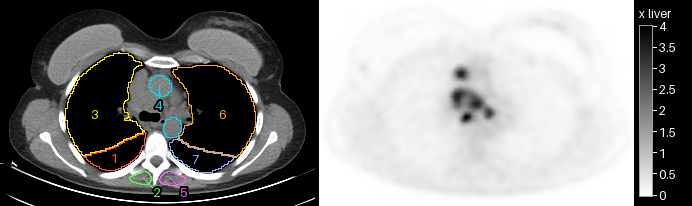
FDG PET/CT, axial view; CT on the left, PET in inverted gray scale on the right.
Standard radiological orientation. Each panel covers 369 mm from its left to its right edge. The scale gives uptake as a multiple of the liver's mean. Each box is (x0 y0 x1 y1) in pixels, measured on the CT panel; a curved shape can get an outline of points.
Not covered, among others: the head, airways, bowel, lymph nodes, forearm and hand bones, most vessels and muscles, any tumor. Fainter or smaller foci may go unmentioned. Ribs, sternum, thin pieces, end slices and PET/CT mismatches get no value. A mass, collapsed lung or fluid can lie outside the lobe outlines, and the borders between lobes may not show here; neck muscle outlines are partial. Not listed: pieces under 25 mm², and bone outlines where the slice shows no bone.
Chest.
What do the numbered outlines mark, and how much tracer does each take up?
1: right lower lobe, mean uptake 0.3 times the liver's
2: right deep back muscles
3: right upper lobe, mean uptake 0.2 times the liver's
4: aorta, mean uptake 0.7 times the liver's
5: left deep back muscles, mean uptake 0.3 times the liver's
6: left upper lobe, mean uptake 0.2 times the liver's
7: left lower lobe, mean uptake 0.3 times the liver's
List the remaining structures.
Left scapula: (233 132 276 174)
Right scapula: (40 132 84 174)
Sternum: (146 56 177 68)
Vertebrae (parts of two levels): (145 133 167 156) and (142 155 154 170) and (158 157 168 169) and (131 168 141 174) and (175 169 181 174) and (150 170 161 183)
Right ribs: (66 75 77 95) and (60 112 64 131) and (69 144 84 163) and outline 142,152 144,158 128,172 110,178 101,175 103,173 113,173 125,168 136,160
Left ribs: (247 83 256 102) and (256 113 262 132) and (236 142 253 164) and outline 168,153 188,169 199,174 221,174 216,178 197,178 183,172 168,158
A focus of increased uptake lies in the chest, near the midline, next to the aorta, at (131 87 176 123); peak above 4 times the liver's mean, the top of the scale. There is a focus of increased uptake in the chest, right of the midline, next to the right upper lobe and the aorta (peak uptake 3.5 times the liver's mean), at (134 66 150 81).